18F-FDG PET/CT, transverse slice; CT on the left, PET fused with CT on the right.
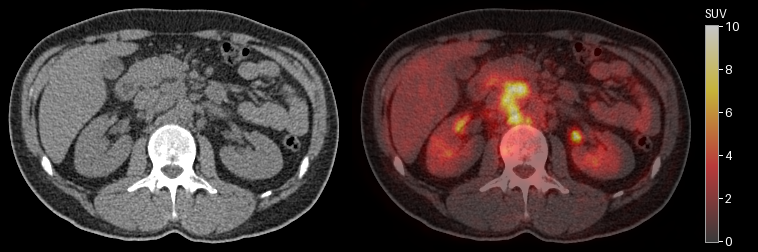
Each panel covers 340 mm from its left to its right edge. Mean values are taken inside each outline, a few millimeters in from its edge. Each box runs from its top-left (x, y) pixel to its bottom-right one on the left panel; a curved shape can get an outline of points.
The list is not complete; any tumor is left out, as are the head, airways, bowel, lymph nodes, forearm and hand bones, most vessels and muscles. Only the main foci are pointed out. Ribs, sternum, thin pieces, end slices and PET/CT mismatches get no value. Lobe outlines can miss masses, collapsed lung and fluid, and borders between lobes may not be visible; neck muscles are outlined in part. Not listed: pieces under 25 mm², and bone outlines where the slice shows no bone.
Abdomen.
Outlined structures:
Gallbladder: (101, 57) to (123, 79); SUVmean about 1.3
Left kidney: (219, 131) to (281, 179); SUVmean about 2.2
Right kidney: (75, 114) to (131, 176); SUVmean about 2.6
Liver: (39, 41) to (137, 162); SUVmean about 1.9
Pancreas: (132, 55) to (183, 85); SUVmean about 1.7 away from the focus
Aorta: (175, 98) to (194, 119); SUVmean about 2.4
Inferior vena cava: (135, 89) to (172, 110); overlapped by the focus
Left deep back muscles: (179, 192) to (249, 231); SUVmean about 0.6
Right deep back muscles: (98, 191) to (169, 228); SUVmean about 0.5
Left psoas: (198, 138) to (215, 176); SUVmean about 0.7
Right psoas: (129, 140) to (144, 174); SUVmean about 1.0
Vertebra: outline (165, 125) (178, 125) (189, 131) (195, 143) (190, 169) (215, 193) (204, 187) (191, 192) (189, 187) (177, 184) (173, 202) (170, 188) (167, 185) (157, 187) (156, 181) (152, 189) (140, 185) (128, 190) (146, 179) (154, 169) (148, 142) (151, 134); SUVmean about 2.6
Right rib: (42, 157) to (51, 173)
Left ribs: (301, 157) to (308, 174) and (262, 191) to (271, 196)
On PET there is increased uptake at (218, 129) to (229, 143) and (240, 157) to (245, 165), in or next to the left kidney (brightest of these: peak SUV 9.3 in this picture). Increased uptake in or close to the right kidney lies at (92, 149) to (100, 156) and (102, 116) to (116, 133); brightest of these: peak SUV 6.6 in this picture.
There is a focus of increased uptake at the edge of the inferior vena cava (peak SUV 9.6 in this picture), at (146, 80) to (180, 132). There is a focus of increased uptake over the pancreas (peak SUV 4.5 in this picture), at (135, 78) to (144, 84).